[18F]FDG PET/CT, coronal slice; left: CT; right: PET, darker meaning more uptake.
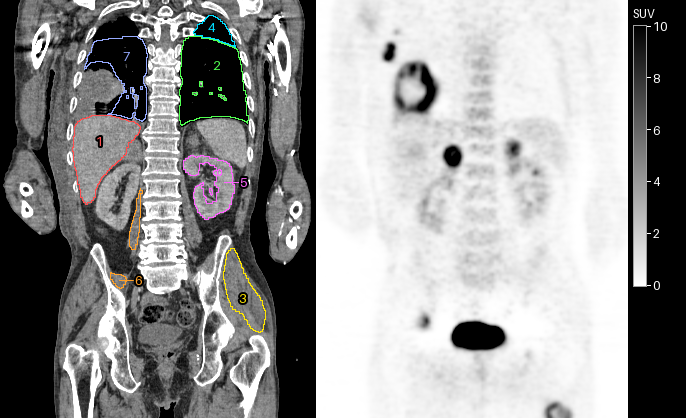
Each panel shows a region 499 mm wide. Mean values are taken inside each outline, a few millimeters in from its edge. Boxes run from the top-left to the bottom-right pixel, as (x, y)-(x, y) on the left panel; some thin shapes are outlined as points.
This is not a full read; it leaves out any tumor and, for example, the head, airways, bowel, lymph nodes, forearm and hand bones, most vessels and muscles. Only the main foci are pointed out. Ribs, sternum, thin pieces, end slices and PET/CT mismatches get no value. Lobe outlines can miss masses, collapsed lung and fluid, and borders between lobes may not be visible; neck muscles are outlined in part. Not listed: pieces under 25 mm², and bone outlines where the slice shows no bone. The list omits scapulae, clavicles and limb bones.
The plane lies in the back part of the trunk.
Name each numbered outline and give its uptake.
1: liver, mean SUV 1.5
2: lower lobe of the left lung, mean SUV 0.4
3: left gluteus medius, mean SUV 0.5
4: upper lobe of the left lung, mean SUV 0.4
5: left kidney, mean SUV 1.9
6: right iliopsoas muscle, mean SUV 0.7
7: lower lobe of the right lung, mean SUV 0.6
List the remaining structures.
Right kidney: (96, 163)-(140, 230); mean SUV 2.0
Upper lobe of the right lung: (93, 13)-(138, 41); mean SUV 0.5
Spleen: (196, 118)-(246, 168); mean SUV 1.4
Left paraspinal muscles: (171, 0)-(184, 10)
Right paraspinal muscles: (149, 0)-(159, 8)
Right gluteus medius: (61, 258)-(97, 344); mean SUV 0.4
Left gluteus minimus: outline (221, 288) (229, 309) (235, 312) (242, 326) (230, 319) (224, 311) (220, 303)
Right gluteus minimus: outline (102, 289) (106, 295) (106, 306) (95, 330) (91, 335) (73, 343) (77, 333) (92, 313); mean SUV 0.3
Left psoas muscle: (180, 178)-(199, 244); mean SUV 0.6
Left iliacus muscle: (204, 256)-(213, 270)
Left pelvic bone: (193, 235)-(234, 386); mean SUV 0.5
Right pelvic bone: outline (96, 243) (103, 253) (107, 277) (123, 297) (123, 324) (128, 337) (128, 366) (135, 381) (140, 383) (131, 392) (119, 388) (113, 381) (110, 373) (112, 359) (106, 354) (101, 338) (98, 335) (99, 321) (107, 309) (108, 292) (96, 262) (90, 253); mean SUV 0.7 outside the focus
Sacrum: (140, 263)-(185, 292) and (194, 275)-(196, 279); mean SUV 1.6
Vertebrae (parts of 15 levels): (161, 0)-(168, 3) and (143, 0)-(149, 7) and (183, 2)-(187, 7) and (157, 6)-(172, 15) and (167, 12)-(187, 28) and (145, 15)-(164, 25) and (155, 26)-(159, 40) and (171, 26)-(176, 40) and (151, 49)-(176, 63) and (148, 66)-(176, 82) and (150, 83)-(178, 98) and (149, 100)-(177, 115) and (143, 118)-(178, 132) and (143, 137)-(178, 152) and (143, 156)-(179, 174) and (143, 179)-(180, 197) and (143, 201)-(180, 219) and (141, 223)-(182, 242) and (139, 245)-(185, 264); mean SUV 1.5
Right ribs: outline (138, 0) (140, 3) (136, 3) (130, 7) (113, 8) (98, 18) (102, 10) (108, 4) (124, 1) (135, 2) and (131, 13)-(143, 20) and (85, 28)-(95, 42) and (139, 28)-(151, 37) and (147, 44)-(154, 55) and (77, 51)-(84, 63) and (148, 59)-(151, 69) and (73, 72)-(79, 87) and (70, 98)-(76, 112) and (66, 124)-(72, 139) and (66, 152)-(71, 163) and (73, 182)-(76, 191)
Left ribs: outline (205, 1) (220, 6) (229, 18) (213, 8) (200, 5) and (189, 13)-(203, 20) and (181, 28)-(193, 35) and (230, 29)-(240, 43) and (174, 44)-(180, 56) and (240, 51)-(246, 65) and (175, 60)-(179, 70) and (244, 73)-(249, 89) and (247, 96)-(253, 110) and (249, 119)-(253, 137) and (247, 148)-(252, 160) and (246, 177)-(248, 185)
On PET there is increased uptake at (190, 140)-(203, 157), (196, 167)-(198, 171) and (217, 170)-(221, 174), in or next to the left kidney (brightest of these: SUV up to 9.2 here). On PET there is increased uptake at (107, 200)-(109, 203), in or next to the right kidney (SUV up to 4.3 here).
An area of increased uptake lies in the chest, right of the midline, next to the lower lobe of the right lung and the liver, covering (76, 59)-(123, 114); peak above the display maximum of SUV 10. There is a focus of increased uptake in the chest, right of the midline, next to a right rib (peak above the display maximum of SUV 10), at (65, 41)-(80, 62). Focal uptake in the right pelvic bone, at (105, 315)-(112, 326): SUV up to 8.1 here. There is a focus of increased uptake in the left thigh (SUV up to 7.1 here), at (229, 402)-(253, 417). There is a focus of increased uptake in the chest, right of the midline (SUV up to 3.0 here), at (79, 30)-(81, 33).
Further areas of uptake in the abdomen or pelvis: (134, 320)-(190, 350) and (126, 144)-(145, 168); highest among them: peak above the display maximum of SUV 10.